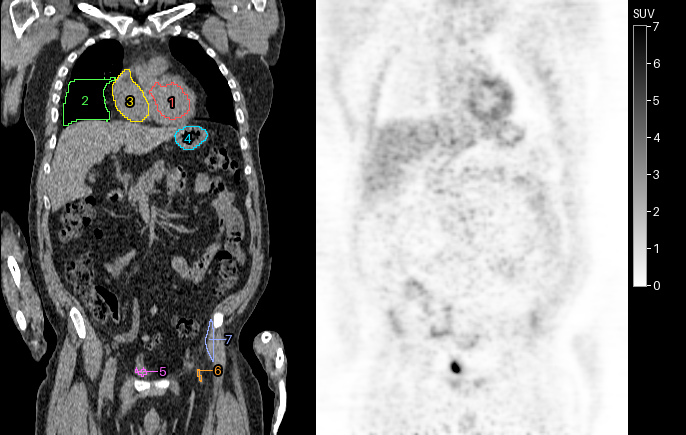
[18F]FDG PET/CT, coronal view; left: CT; right: PET, darker meaning more uptake.
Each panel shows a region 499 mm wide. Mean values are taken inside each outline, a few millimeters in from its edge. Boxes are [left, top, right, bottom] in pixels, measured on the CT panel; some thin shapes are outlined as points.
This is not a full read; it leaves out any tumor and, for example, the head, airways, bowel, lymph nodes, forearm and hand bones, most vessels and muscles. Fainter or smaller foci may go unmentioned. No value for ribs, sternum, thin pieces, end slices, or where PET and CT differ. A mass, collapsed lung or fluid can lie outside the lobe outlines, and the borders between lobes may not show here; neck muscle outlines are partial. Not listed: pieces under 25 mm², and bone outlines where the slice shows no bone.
The plane lies in the middle of the trunk.
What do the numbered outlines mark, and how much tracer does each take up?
1: left ventricle, SUVmean 2.1, similar to the liver
2: right middle lobe, SUVmean 0.4, well below the liver
3: right atrium, SUVmean 1.1, below the liver
4: stomach, SUVmean 1.7, similar to the liver
5: urinary bladder
6: left femoral artery
7: left iliopsoas
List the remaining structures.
Liver: [47, 120, 184, 211]; SUVmean 1.9
Left lower lobe: [219, 120, 235, 128]
Left upper lobe: [169, 37, 234, 121]; SUVmean 0.3, well below the liver
Right upper lobe: [70, 39, 123, 80]; SUVmean 0.5, well below the liver
Pancreas: outline 158,159 162,159 164,168 167,171 159,179 155,179 153,183 141,188 140,192 142,194 139,200 132,205 127,198 129,187 134,186 141,174; SUVmean 1.1, below the liver
Myocardium: outline 162,75 177,75 181,77 195,96 194,115 184,123 165,125 155,121 152,115 148,94 152,97 156,110 160,115 169,120 181,118 190,110 188,94 173,81 161,85 157,79; SUVmean 2.4, above the liver
Right ventricle: [144, 92, 148, 102]
Aorta: [135, 66, 153, 87]; SUVmean 1.5, below the liver
Right external iliac or femoral artery: outline 110,356 112,358 111,365 107,371 104,391 102,395 100,395 99,384 105,364
Right femoral vein: [106, 366, 115, 391]
Portal and splenic vein: [141, 184, 153, 192] and [112, 146, 118, 155]
Pulmonary artery: [148, 58, 166, 72]; SUVmean 1.2, below the liver
Right iliopsoas: [82, 328, 102, 378]; SUVmean 0.7
Left ilium: [214, 311, 222, 327]
Left pubic bone near the pubic tubercle: [155, 381, 168, 387]
Right ilium: [70, 307, 84, 338]; SUVmean 1.9
Right pubic bone near the pubic tubercle: [134, 381, 148, 391]
Left clavicle: [149, 4, 193, 31]; SUVmean 1.1
Right clavicle: outline 79,4 88,4 95,7 105,17 129,17 131,21 125,33 121,35 111,21 103,16 92,16 84,12 79,8; SUVmean 0.8
Left humerus: [252, 0, 265, 10]
Right humerus: [10, 0, 37, 38]; SUVmean 0.9
Left scapula: [233, 6, 235, 10]
Right scapula: [44, 6, 53, 16]
Sternum: [132, 28, 139, 35] and [143, 26, 150, 33]
Right ribs: [99, 30, 109, 36] and [85, 39, 93, 46] and [68, 52, 75, 61] and [59, 67, 67, 76] and [55, 81, 61, 89] and [52, 94, 58, 102] and [51, 109, 57, 121] and [49, 135, 54, 147] and [44, 163, 48, 171] and [44, 197, 48, 207]
Left ribs: [188, 32, 196, 38] and [207, 49, 213, 57] and [219, 64, 227, 74] and [228, 81, 234, 87] and [233, 92, 239, 100] and [236, 109, 242, 123] and [241, 137, 246, 147] and [246, 165, 249, 171]